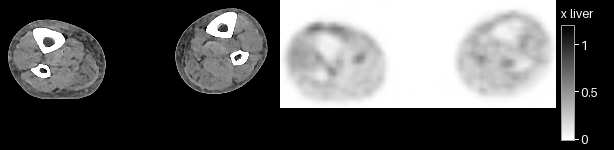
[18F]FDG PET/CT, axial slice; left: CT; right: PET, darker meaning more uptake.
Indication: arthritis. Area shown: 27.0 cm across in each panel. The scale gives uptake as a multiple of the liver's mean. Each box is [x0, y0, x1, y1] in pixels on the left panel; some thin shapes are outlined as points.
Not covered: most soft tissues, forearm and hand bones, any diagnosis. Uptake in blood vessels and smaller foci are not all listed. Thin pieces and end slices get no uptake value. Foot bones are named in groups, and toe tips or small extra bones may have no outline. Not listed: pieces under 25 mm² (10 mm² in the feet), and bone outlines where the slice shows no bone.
Lower legs.
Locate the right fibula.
At [32, 64, 50, 77].
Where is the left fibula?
At [230, 50, 248, 64].
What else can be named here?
Left tibia: [206, 12, 237, 38]; mean uptake 0.2 times the liver's
Right tibia: [32, 27, 65, 52]; mean uptake 0.2 times the liver's